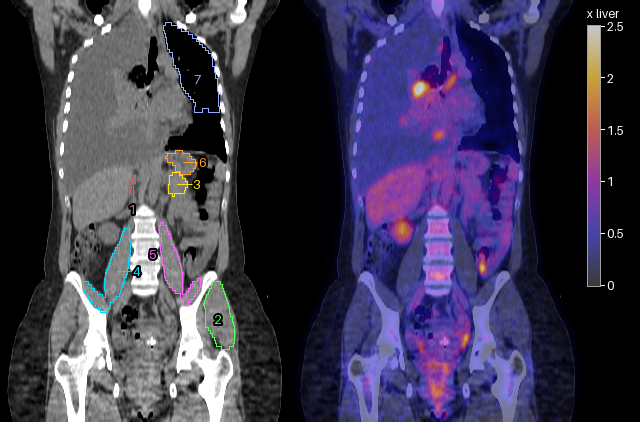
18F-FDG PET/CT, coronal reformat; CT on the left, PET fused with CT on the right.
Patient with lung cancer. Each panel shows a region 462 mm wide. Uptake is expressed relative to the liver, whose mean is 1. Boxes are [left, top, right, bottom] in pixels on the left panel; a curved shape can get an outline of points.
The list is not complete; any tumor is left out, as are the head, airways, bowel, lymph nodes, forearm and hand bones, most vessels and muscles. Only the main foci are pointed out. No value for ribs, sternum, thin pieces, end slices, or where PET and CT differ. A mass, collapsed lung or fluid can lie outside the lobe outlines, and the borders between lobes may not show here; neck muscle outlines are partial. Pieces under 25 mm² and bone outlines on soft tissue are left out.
The plane lies in the middle of the trunk.
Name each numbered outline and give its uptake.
1: right adrenal gland
2: left gluteus medius, mean uptake 0.3 times the liver's
3: pancreas, mean uptake 0.8 times the liver's
4: right iliopsoas, mean uptake 0.3 times the liver's
5: left iliopsoas, mean uptake 0.2 times the liver's
6: stomach, mean uptake 0.8 times the liver's
7: left upper lobe, mean uptake 0.3 times the liver's
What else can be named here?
Right kidney: [99, 222, 118, 243]; mean uptake 1.6 times the liver's
Liver: [73, 166, 132, 230]; mean uptake on this slice 1.1 times the whole liver's mean
Left lower lobe: [165, 109, 225, 162]; mean uptake 0.3 times the liver's
Spleen: [216, 163, 224, 177]
Myocardium: [176, 109, 191, 127]
Left atrium: [151, 91, 182, 118]; mean uptake 0.8 times the liver's
Aorta: [149, 166, 160, 205] and [158, 53, 171, 65]; mean uptake 0.8 times the liver's
Left iliac vein: outline 159,281 162,281 164,287 170,294 174,303 174,308 172,308 171,305 168,305 167,300 160,293 158,287
Right iliac vein: outline 125,284 128,284 128,296 122,300 121,305 114,315 115,303 124,290
Pulmonary artery: [165, 69, 176, 80]
Right gluteus medius: [51, 284, 76, 358]; mean uptake 0.3 times the liver's
Left gluteus minimus: outline 199,309 202,309 202,321 208,337 212,341 212,349 209,349 202,340 197,318
Right gluteus minimus: [66, 303, 88, 355]; mean uptake 0.3 times the liver's
Left ilium and acetabulum: outline 208,272 215,272 216,277 211,281 199,300 195,316 195,327 199,334 201,346 199,349 192,349 188,353 190,368 180,368 177,371 177,359 183,333 180,321 180,306 193,305 194,300 200,296 202,284; mean uptake 0.5 times the liver's
Left inferior pubic (ischiopubic) ramus and ischium: [169, 384, 176, 396]
Right ilium and acetabulum: outline 70,272 75,272 80,278 81,287 88,302 95,309 99,309 100,313 104,313 105,337 110,356 110,368 107,368 106,365 101,365 103,356 95,346 87,346 84,343 89,330 89,313 78,291 67,280 67,275; mean uptake 0.5 times the liver's
Right inferior pubic (ischiopubic) ramus and ischium: [114, 384, 118, 396]
Sacrum: [133, 288, 155, 296]
Left clavicle: [186, 13, 194, 21]
Right clavicle: [95, 16, 102, 24]
Left femur: [186, 347, 232, 421]; mean uptake 0.4 times the liver's
Right femur: [55, 344, 102, 421]; mean uptake 0.4 times the liver's
Left humerus: [231, 0, 246, 21]
Vertebrae (parts of six levels): [139, 0, 150, 8] and [141, 9, 147, 15] and [135, 206, 152, 215] and [131, 219, 157, 237] and [132, 241, 159, 262] and [131, 266, 159, 283]; mean uptake 1.0 times the liver's
Right ribs: [102, 25, 109, 33] and [84, 41, 91, 46] and [72, 56, 76, 62] and [68, 72, 72, 80] and [66, 88, 69, 96] and [65, 103, 68, 112] and [63, 122, 66, 130] and [60, 144, 63, 155] and [59, 169, 62, 177] and [65, 197, 68, 205]
Left ribs: [178, 22, 185, 30] and [197, 38, 204, 43] and [212, 53, 215, 58] and [215, 69, 218, 74] and [219, 84, 221, 93] and [220, 103, 223, 112] and [221, 122, 224, 130] and [225, 141, 228, 152] and [226, 172, 229, 180] and [222, 200, 226, 205]
Focal uptake in the chest, right of the midline, at [119, 81, 137, 96]: peak above 2.5 times the liver's mean, the top of the scale. Focal uptake in the chest, near the midline, at [142, 131, 149, 137]: peak uptake 1.7 times the liver's mean.